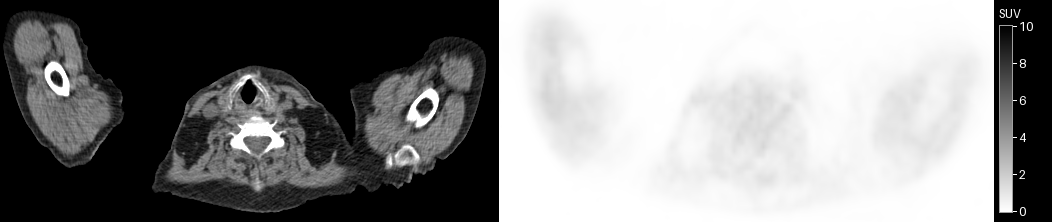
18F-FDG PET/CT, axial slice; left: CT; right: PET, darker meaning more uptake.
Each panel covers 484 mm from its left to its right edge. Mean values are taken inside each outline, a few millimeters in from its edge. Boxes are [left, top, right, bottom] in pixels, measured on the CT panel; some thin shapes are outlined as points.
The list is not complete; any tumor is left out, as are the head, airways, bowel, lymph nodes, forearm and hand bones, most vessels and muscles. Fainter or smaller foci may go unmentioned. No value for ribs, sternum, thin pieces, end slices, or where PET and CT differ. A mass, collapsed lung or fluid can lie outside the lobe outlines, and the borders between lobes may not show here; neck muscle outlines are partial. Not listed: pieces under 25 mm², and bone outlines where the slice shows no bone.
Level of the middle cervical spine.
Left thyroid lobe: [265, 100, 275, 112]. The right thyroid lobe is at [221, 101, 230, 111]. Left deep back muscles (part) [268, 158, 288, 179]: SUVmean 0.7. The right deep back muscles (part) are at [221, 160, 243, 176]. Left humerus [408, 88, 438, 125]: SUVmean 0.6. Right humerus, [44, 61, 68, 95], SUVmean 1.2. Left scapula at [397, 145, 417, 162]. Cervical vertebra at [229, 121, 285, 153].